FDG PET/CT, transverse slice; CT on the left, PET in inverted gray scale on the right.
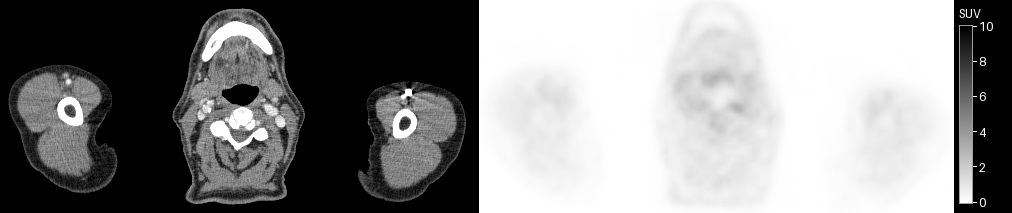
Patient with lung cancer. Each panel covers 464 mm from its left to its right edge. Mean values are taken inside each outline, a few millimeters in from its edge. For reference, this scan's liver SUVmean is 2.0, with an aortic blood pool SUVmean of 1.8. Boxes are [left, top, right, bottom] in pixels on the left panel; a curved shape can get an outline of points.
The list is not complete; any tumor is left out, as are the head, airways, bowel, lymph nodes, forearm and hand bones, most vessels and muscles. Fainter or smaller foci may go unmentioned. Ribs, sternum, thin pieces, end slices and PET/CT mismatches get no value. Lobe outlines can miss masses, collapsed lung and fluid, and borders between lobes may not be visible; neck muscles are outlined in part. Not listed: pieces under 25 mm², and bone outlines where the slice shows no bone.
Level of the middle cervical spine.
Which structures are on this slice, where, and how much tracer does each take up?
Left humerus [393, 109, 416, 138]: mean SUV 0.7. The right humerus is at [58, 97, 82, 125], mean SUV 0.8. Cervical vertebrae (parts of two levels) at [233, 107, 252, 125] and [229, 116, 237, 128] and outline 215,121 223,121 232,139 238,143 245,141 261,127 266,130 266,137 261,139 258,135 255,137 253,135 248,143 236,148 225,135 213,134 210,126.
Focal uptake at the level of the middle of the neck, near the midline, in front of the spine, at [231, 75, 240, 81]: SUV up to 3.1 here.